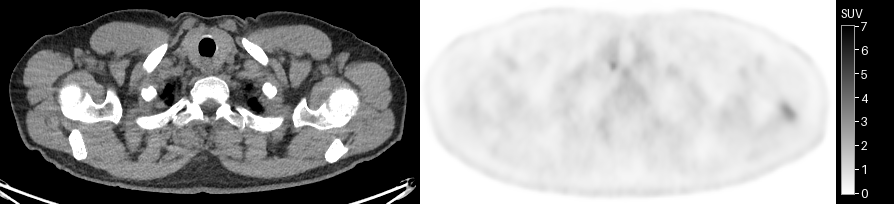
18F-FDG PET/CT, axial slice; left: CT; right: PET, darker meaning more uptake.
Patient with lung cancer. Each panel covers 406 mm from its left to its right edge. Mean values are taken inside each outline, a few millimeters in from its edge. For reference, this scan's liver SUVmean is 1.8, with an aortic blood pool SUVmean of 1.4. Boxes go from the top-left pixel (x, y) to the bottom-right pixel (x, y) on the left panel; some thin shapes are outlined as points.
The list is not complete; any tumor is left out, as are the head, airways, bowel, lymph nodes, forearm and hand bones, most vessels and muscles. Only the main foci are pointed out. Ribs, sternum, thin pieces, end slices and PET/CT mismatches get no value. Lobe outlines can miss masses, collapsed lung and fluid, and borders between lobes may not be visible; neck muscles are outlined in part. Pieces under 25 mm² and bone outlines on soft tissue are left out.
Level of the thoracic inlet.
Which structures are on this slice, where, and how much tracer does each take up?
The left upper lobe is at (248, 99) to (260, 110). Right upper lobe: (164, 85) to (172, 96). The left thyroid lobe is at (208, 31) to (232, 65), SUVmean 1.3, below the liver. The right thyroid lobe is at (182, 31) to (207, 64), SUVmean 1.4, below the liver. Left deep back muscles, (212, 123) to (240, 154), SUVmean 0.9. Right deep back muscles (172, 121) to (203, 152): SUVmean 1.0. Left clavicle at (242, 39) to (267, 65). Right clavicle at (144, 45) to (166, 74). Left humerus, (325, 87) to (358, 125), SUVmean 0.5. Right humerus at (59, 82) to (85, 107). The left scapula is at (292, 99) to (341, 129) and (325, 139) to (346, 161), SUVmean 1.0. Right scapula (61, 90) to (121, 124) and (69, 129) to (86, 159): SUVmean 0.8. Vertebrae (parts of two levels) (191, 77) to (228, 99) and (173, 100) to (201, 126) and (217, 104) to (243, 128): SUVmean 1.5. Right ribs at (141, 80) to (156, 101) and outline (184, 99) (187, 99) (186, 104) (164, 124) (147, 128) (138, 122) (143, 117) (164, 113). Left ribs at (262, 80) to (275, 98) and (238, 108) to (280, 130).
A focus of increased uptake lies at the level of the lower neck, 16 cm left of the midline, at (364, 108) to (371, 115); peak SUV 2.8 in this picture.